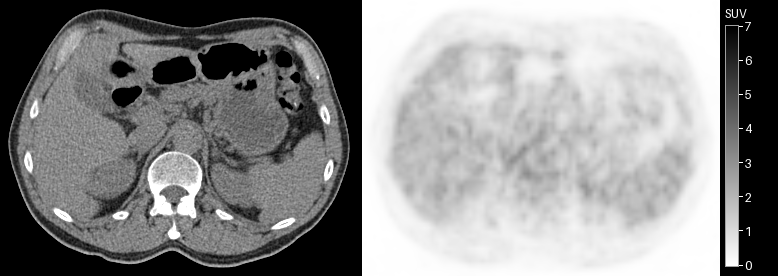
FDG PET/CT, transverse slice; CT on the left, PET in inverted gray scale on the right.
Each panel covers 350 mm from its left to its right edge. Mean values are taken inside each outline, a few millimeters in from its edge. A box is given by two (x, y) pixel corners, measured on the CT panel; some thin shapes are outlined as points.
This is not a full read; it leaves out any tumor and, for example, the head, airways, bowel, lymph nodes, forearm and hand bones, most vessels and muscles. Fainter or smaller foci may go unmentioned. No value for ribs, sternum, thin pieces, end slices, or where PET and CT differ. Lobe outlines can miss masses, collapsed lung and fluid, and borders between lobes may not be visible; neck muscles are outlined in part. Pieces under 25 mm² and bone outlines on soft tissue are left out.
Abdominal level.
The left adrenal is at (213, 144)-(220, 154). The right adrenal is at (127, 149)-(146, 160). The gallbladder is at (75, 72)-(111, 111), mean SUV 1.3. Left kidney (216, 170)-(246, 204): mean SUV 2.1. The right kidney is at (87, 159)-(135, 195). Liver outline (93, 36) (117, 39) (118, 58) (108, 67) (109, 78) (113, 81) (125, 81) (138, 75) (130, 61) (132, 58) (123, 51) (124, 44) (180, 47) (194, 54) (161, 58) (152, 65) (146, 78) (118, 86) (99, 80) (89, 72) (77, 72) (75, 97) (117, 122) (128, 142) (125, 154) (115, 161) (99, 164) (89, 173) (85, 192) (97, 202) (98, 208) (94, 214) (82, 218) (59, 208) (42, 191) (33, 160) (33, 138) (47, 92) (76, 48) and (144, 115)-(163, 123): mean SUV 1.8. Pancreas (159, 84)-(214, 106): mean SUV 1.4. Spleen, (246, 132)-(325, 223), mean SUV 1.9. The stomach with its contents is at (147, 42)-(288, 155) and (109, 59)-(137, 80), mean SUV 0.9. Aorta (172, 121)-(202, 151): mean SUV 1.9. The IVC is at (127, 121)-(166, 149), mean SUV 1.6. Portal or splenic vein: (135, 105)-(157, 118). Left paraspinal muscles, (184, 212)-(255, 252), mean SUV 0.5. The right paraspinal muscles are at (90, 213)-(165, 248), mean SUV 0.6. The vertebrae (parts of two levels) are at (149, 152)-(200, 217) and (159, 202)-(171, 214) and (178, 202)-(186, 214) and (169, 226)-(178, 238), mean SUV 2.2. Right ribs at (30, 101)-(37, 117) and (24, 152)-(31, 171) and (53, 209)-(71, 220) and (113, 212)-(126, 218). Left ribs at (320, 105)-(328, 123) and (324, 159)-(332, 178) and (216, 210)-(232, 218) and (272, 218)-(294, 228).